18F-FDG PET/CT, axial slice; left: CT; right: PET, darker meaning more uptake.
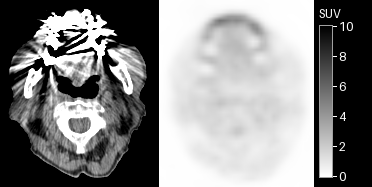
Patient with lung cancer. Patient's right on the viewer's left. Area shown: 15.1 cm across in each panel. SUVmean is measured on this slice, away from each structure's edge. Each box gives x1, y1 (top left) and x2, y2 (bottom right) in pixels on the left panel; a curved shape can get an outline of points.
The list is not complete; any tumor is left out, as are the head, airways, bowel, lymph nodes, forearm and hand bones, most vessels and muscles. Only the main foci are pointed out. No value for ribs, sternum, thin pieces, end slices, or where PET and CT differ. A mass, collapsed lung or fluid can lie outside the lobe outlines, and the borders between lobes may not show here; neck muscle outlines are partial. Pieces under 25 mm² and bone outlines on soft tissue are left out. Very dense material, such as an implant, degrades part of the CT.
Level of the upper cervical spine.
Anatomy and uptake:
Cervical vertebra: x1=53 y1=101 x2=105 y2=152; SUVmean 1.4
An area of increased uptake lies at the level of the upper neck, over 4 cm in front of the spine, near the midline, covering x1=46 y1=15 x2=104 y2=38; peak SUV 5.3 in this picture.